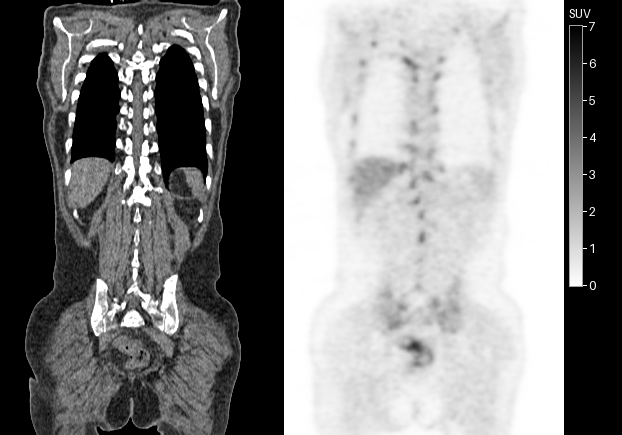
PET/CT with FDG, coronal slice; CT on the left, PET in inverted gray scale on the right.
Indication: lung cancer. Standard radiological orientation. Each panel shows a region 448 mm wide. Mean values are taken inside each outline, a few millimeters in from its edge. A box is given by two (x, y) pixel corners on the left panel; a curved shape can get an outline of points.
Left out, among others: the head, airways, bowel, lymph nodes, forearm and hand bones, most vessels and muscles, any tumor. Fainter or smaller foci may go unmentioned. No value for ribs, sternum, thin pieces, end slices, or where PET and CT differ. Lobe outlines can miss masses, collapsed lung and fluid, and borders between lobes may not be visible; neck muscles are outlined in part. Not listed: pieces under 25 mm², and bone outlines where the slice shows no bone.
The plane lies in the back part of the trunk.
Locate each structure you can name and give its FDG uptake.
Structures:
- Liver: (70, 157)-(109, 207); SUVmean about 2.4
- Left lower lobe: (154, 45)-(206, 179); SUVmean about 0.4
- Right lower lobe: (71, 52)-(119, 160); SUVmean about 0.4
- Spleen: (184, 167)-(203, 196); SUVmean about 1.5
- Left deep back muscles: (140, 195)-(172, 291) and (143, 22)-(158, 55); SUVmean about 1.0
- Right deep back muscles: (99, 193)-(133, 295) and (117, 24)-(137, 55); SUVmean about 1.0
- Left gluteus maximus: (157, 307)-(226, 434); SUVmean about 0.9
- Right gluteus maximus: (49, 302)-(111, 434); SUVmean about 0.9
- Left gluteus medius: (176, 283)-(191, 316); SUVmean about 1.0
- Right gluteus medius: (84, 285)-(94, 312)
- Left ilium: (160, 274)-(177, 333); SUVmean about 1.9
- Right ilium: (91, 277)-(106, 335); SUVmean about 1.7
- Sacrum: (142, 300)-(164, 329) and outline (115, 302) (118, 306) (122, 302) (125, 303) (123, 308) (119, 308) (114, 313) (112, 317) (112, 323) (114, 325) (103, 331) (103, 317) (106, 316) and (121, 309)-(142, 325); SUVmean about 2.0
- Left scapula: outline (223, 9) (225, 9) (223, 18) (210, 28) (207, 36) (207, 42) (213, 52) (216, 67) (216, 96) (214, 98) (212, 90) (215, 80) (215, 67) (206, 44) (207, 34) (195, 35) (190, 33) (181, 19) (185, 17) (194, 26) (206, 28) (207, 24) (210, 26) (218, 20)
- Right scapula: outline (54, 19) (59, 19) (66, 32) (83, 32) (88, 29) (89, 21) (93, 22) (90, 24) (92, 29) (87, 32) (87, 35) (70, 36) (70, 57) (63, 69) (64, 98) (62, 96) (62, 67) (68, 57) (68, 37) (64, 31) (55, 25)
- Vertebrae (parts of 15 levels): (139, 26)-(141, 33) and (138, 41)-(141, 48) and (118, 43)-(123, 50) and (152, 45)-(156, 53) and (131, 51)-(144, 61) and (120, 60)-(136, 74) and (138, 62)-(152, 72) and (126, 71)-(131, 83) and (142, 71)-(147, 83) and (129, 92)-(131, 100) and (143, 92)-(146, 102) and (129, 109)-(132, 117) and (143, 109)-(147, 119) and (127, 124)-(131, 134) and (143, 124)-(146, 134) and (125, 139)-(130, 153) and (143, 141)-(147, 155) and (140, 156)-(149, 179) and (123, 157)-(133, 181) and (123, 178)-(128, 188) and outline (145, 178) (147, 178) (151, 186) (161, 187) (161, 190) (154, 190) (153, 188) (148, 190) (146, 188) (144, 191) (144, 203) (136, 200) (129, 205) (127, 201) (131, 196) (132, 189) (135, 186) (144, 186) and (146, 197)-(149, 205) and (122, 199)-(125, 203) and (133, 208)-(140, 220) and (134, 229)-(138, 245) and (131, 249)-(138, 265) and (132, 268)-(136, 278) and outline (133, 283) (136, 283) (137, 288) (143, 294) (147, 294) (145, 299) (143, 299) (139, 293) (134, 293) (133, 290) (127, 293) (127, 289); SUVmean about 1.9
- Right ribs: (85, 39)-(116, 50) and (110, 52)-(119, 63) and (78, 56)-(92, 66) and (118, 69)-(123, 81) and (75, 73)-(83, 83) and (121, 86)-(126, 98) and (71, 92)-(78, 104) and (120, 99)-(126, 113) and (68, 112)-(73, 126) and (120, 118)-(125, 128) and (65, 139)-(70, 153) and (116, 139)-(122, 147) and (115, 165)-(120, 173) and (65, 171)-(69, 185) and (73, 210)-(77, 218)
- Left ribs: (171, 30)-(193, 42) and (159, 43)-(168, 51) and (190, 49)-(200, 59) and (154, 56)-(158, 63) and (195, 64)-(203, 74) and (149, 71)-(154, 81) and (199, 79)-(205, 91) and (148, 86)-(152, 98) and (203, 97)-(208, 111) and (148, 105)-(153, 115) and (206, 120)-(210, 134) and (149, 122)-(153, 130) and (150, 142)-(157, 151) and (206, 144)-(211, 158) and (154, 165)-(159, 173) and (206, 176)-(210, 188) and (199, 210)-(202, 222)
There is increased uptake outside the named organs at (123, 341)-(137, 351) (peak SUV 5.6 in this picture).